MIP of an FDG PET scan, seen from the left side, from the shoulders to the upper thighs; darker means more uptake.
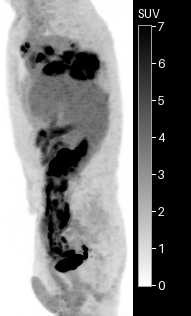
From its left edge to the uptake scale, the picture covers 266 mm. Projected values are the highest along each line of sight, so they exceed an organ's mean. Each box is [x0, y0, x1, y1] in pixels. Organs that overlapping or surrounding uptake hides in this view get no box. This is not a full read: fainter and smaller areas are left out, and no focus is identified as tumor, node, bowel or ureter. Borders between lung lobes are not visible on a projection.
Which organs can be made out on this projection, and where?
Visible uptake, head to foot:
Urinary bladder: [49, 250, 84, 274]; peak over SUV 7, where the scale ends
Kidney region: [52, 128, 94, 181]; peak over SUV 7, where the scale ends
An area of increased uptake lies at the level of the chest, covering [41, 43, 100, 81]; peak over SUV 7, where the scale ends. Focal uptake at the level of the chest, at [29, 51, 45, 63]: peak over SUV 7, where the scale ends. Focal uptake at the level of the chest, at [20, 41, 30, 53]: peak over SUV 7, where the scale ends. Focal uptake at the level of the lower chest or upper abdomen, at [36, 128, 47, 145]: peak over SUV 7, where the scale ends.
Further areas of uptake project over the abdomen or pelvis at [43, 177, 69, 230], [47, 215, 57, 252], [47, 245, 75, 260], [45, 158, 55, 177], [41, 138, 49, 153] and [60, 235, 67, 243]; highest among them: peak over SUV 7, where the scale ends.